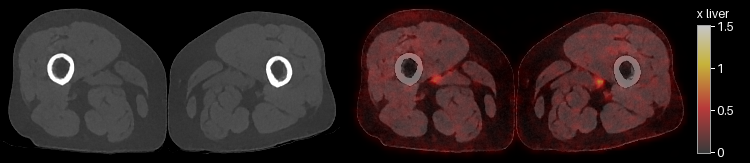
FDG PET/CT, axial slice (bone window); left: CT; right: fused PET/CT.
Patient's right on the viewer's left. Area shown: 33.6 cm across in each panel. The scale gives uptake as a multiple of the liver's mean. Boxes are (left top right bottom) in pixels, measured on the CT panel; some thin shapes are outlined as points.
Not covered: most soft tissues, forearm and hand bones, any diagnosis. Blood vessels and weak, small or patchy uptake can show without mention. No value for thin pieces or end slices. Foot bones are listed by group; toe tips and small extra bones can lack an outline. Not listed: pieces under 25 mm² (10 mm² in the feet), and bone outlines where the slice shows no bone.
Thigh level.
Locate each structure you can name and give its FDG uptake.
| Structure | Location | Uptake |
|---|---|---|
| left femur | (267 54 293 87) | mean uptake 0.1 times the liver's |
| right femur | (47 53 74 85) | mean uptake 0.1 times the liver's |